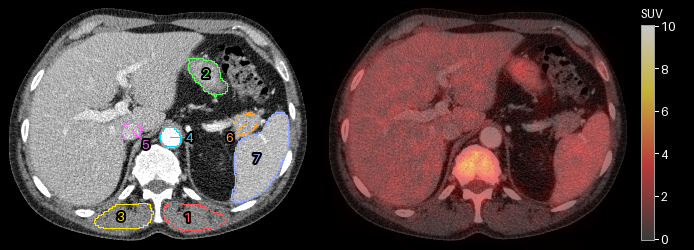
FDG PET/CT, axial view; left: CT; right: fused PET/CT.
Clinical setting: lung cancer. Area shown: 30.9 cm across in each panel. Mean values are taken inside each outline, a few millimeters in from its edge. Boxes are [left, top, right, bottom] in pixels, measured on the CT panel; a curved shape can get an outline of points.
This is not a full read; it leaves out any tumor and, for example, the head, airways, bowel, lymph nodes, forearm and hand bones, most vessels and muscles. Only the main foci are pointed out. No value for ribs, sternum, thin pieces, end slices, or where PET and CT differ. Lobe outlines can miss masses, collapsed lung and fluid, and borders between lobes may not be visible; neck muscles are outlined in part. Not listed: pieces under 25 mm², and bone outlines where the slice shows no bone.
Abdominal level.
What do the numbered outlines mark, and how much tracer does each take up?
1: left deep back muscles, SUVmean 0.8
2: stomach, SUVmean 2.7
3: right deep back muscles, SUVmean 0.8
4: aorta, SUVmean 1.5
5: inferior vena cava, SUVmean 1.6
6: pancreas
7: spleen, SUVmean 2.4
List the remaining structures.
Liver: [29, 32, 203, 205]; SUVmean 1.9
Portal and splenic vein: outline 132,66 136,68 127,74 130,83 127,111 107,120 84,116 86,109 100,112 114,108 124,94 117,79 118,71 127,71 and [206, 121, 233, 130]
Vertebra: [134, 146, 180, 185] and outline 143,189 157,195 171,189 171,197 163,197 160,200 160,220 155,219 154,200 151,197 144,199; SUVmean 4.6
Right ribs: [31, 71, 42, 90] and [21, 120, 28, 142] and [35, 178, 50, 197] and [119, 186, 132, 198] and [77, 211, 93, 216]
Left ribs: [281, 61, 288, 80] and [289, 104, 294, 119] and [280, 152, 291, 174] and [185, 189, 199, 199] and [231, 201, 254, 211]